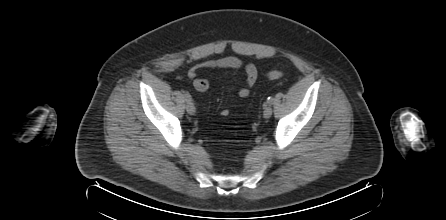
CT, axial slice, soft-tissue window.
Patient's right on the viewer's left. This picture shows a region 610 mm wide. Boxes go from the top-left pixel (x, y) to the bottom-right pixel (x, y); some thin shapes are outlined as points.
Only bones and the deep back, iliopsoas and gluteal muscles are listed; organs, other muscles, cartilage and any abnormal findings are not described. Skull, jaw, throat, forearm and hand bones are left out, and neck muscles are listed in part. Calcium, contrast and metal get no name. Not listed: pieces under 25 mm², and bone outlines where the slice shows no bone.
Pelvis.
| Structure | Location |
|---|---|
| left ilium | outline (315, 82) (319, 83) (311, 116) (293, 138) (280, 148) (276, 138) (279, 121) (302, 103) |
| right ilium | (140, 83) to (180, 147) |
| sacrum | (196, 173) to (261, 193) |
| left gluteus maximus | (258, 145) to (347, 196) |
| right gluteus maximus | (108, 138) to (197, 194) |
| left gluteus medius | (291, 91) to (349, 153) |
| right gluteus medius | outline (118, 88) (123, 89) (127, 107) (134, 120) (149, 138) (162, 146) (165, 151) (159, 151) (148, 144) (131, 143) (109, 137) (106, 128) (106, 109) (111, 94) |
| left gluteus minimus | outline (323, 85) (329, 86) (333, 91) (330, 101) (317, 124) (302, 135) (301, 130) (315, 111) (318, 91) |
| right gluteus minimus | outline (130, 83) (135, 84) (140, 105) (159, 131) (160, 137) (150, 132) (133, 112) (127, 93) (127, 86) |
| left iliopsoas | (271, 75) to (314, 116) |
| right iliopsoas | (142, 73) to (184, 115) |